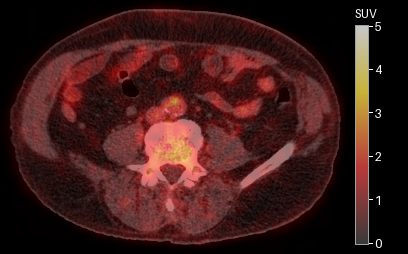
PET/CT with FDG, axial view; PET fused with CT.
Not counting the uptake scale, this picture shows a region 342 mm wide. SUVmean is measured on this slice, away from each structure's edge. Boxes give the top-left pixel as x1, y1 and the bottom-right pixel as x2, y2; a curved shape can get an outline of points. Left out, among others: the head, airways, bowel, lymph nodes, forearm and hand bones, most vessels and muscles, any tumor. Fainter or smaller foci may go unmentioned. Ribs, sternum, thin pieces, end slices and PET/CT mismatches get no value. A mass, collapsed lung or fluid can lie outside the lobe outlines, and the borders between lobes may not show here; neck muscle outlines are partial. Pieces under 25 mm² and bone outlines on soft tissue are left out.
Lower abdomen, at the iliac crests.
| Structure | Location | Uptake |
|---|---|---|
| aorta | x1=173 y1=101 x2=177 y2=111 | - |
| left common iliac artery | x1=176 y1=101 x2=185 y2=114 | - |
| right common iliac artery | x1=161 y1=98 x2=174 y2=111 | - |
| inferior vena cava | x1=146 y1=106 x2=165 y2=122 | SUVmean 1.8 |
| left deep back muscles | x1=178 y1=181 x2=232 y2=231 | SUVmean 0.8 |
| right deep back muscles | x1=106 y1=177 x2=165 y2=228 | SUVmean 0.8 |
| left psoas | x1=206 y1=127 x2=245 y2=168 | SUVmean 0.8 |
| right psoas | x1=106 y1=124 x2=143 y2=162 | SUVmean 0.9 |
| left ilium | outline 289,141 296,144 292,153 240,190 238,186 241,181 | SUVmean 0.8 |
| vertebrae (parts of two levels) | x1=129 y1=120 x2=205 y2=183 and x1=149 y1=178 x2=155 y2=185 and x1=186 y1=180 x2=192 y2=185 and x1=167 y1=203 x2=172 y2=210 | SUVmean 2.1 |